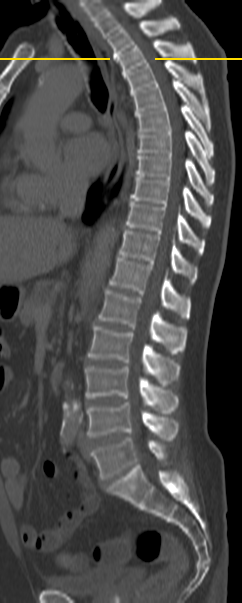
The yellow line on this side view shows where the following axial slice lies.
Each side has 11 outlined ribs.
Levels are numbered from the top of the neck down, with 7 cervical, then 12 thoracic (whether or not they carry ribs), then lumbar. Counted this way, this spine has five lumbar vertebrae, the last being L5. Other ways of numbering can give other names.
The line crosses the T3 vertebral body.
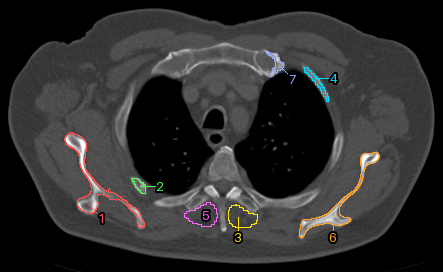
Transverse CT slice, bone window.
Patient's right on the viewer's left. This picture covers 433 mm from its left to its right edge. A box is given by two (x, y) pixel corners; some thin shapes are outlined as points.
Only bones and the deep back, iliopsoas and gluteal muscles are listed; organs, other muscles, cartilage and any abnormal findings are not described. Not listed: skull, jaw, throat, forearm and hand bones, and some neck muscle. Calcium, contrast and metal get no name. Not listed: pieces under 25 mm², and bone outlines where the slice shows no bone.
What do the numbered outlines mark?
1: right scapula
2: right rib 3
3: left paraspinal muscles
4: left rib 2
5: right paraspinal muscles
6: left scapula
7: left rib 1
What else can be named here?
T3: (209, 149)-(238, 180) and (219, 205)-(224, 231)
Part of T4: outline (233, 187) (240, 189) (241, 196) (246, 196) (257, 205) (254, 212) (250, 212) (235, 198) (225, 195) and (187, 196)-(206, 209) and (204, 186)-(217, 195)
Left rib 3: (329, 133)-(342, 169)
Left rib 4: (244, 187)-(317, 207)
Right rib 1: (151, 51)-(179, 76)
Right rib 2: (115, 90)-(131, 146)
Right rib 4: (155, 188)-(199, 206)
Sternum: (192, 42)-(255, 67)